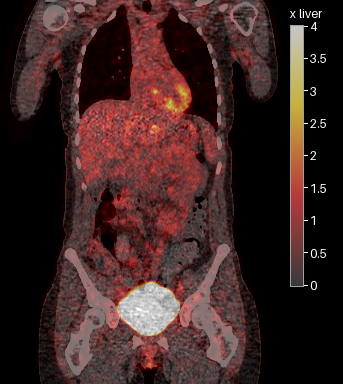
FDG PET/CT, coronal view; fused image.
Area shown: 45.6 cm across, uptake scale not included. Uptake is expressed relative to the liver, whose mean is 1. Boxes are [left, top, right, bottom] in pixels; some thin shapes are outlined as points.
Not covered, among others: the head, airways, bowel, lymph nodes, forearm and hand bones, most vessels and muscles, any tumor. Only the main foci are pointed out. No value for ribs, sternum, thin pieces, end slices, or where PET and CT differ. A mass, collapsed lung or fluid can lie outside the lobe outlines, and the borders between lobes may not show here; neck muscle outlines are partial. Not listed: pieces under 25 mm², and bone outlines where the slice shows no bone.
The plane lies in the middle of the trunk.
| Structure | Location | Uptake |
|---|---|---|
| bladder | [132, 314, 171, 330] | peak above the display maximum of 4 x liver |
| gallbladder | [109, 161, 119, 173] | - |
| liver | [79, 100, 180, 190] | here 1.0 times the whole liver's mean |
| lower lobe of the left lung | [185, 104, 217, 129] | about 0.2 x liver |
| lower lobe of the right lung | outline 90,92 112,92 113,94 128,97 127,99 107,97 106,99 96,100 85,107 79,115 78,100 | - |
| middle lobe of the right lung | [79, 60, 131, 99] | about 0.2 x liver |
| upper lobe of the left lung | [164, 9, 216, 106] | about 0.2 x liver |
| upper lobe of the right lung | [83, 6, 130, 62] | about 0.2 x liver |
| pancreas | outline 170,141 174,141 177,144 178,147 174,153 159,159 152,157 145,167 144,175 141,179 134,184 125,184 123,182 125,167 134,152 144,151 145,149 160,149 | about 0.9 x liver |
| spleen | [195, 119, 215, 162] | about 0.8 x liver |
| stomach with its contents | [172, 119, 197, 148] | about 0.9 x liver |
| heart muscle | outline 168,69 175,69 180,72 191,92 189,105 179,112 170,112 162,109 154,97 155,88 162,102 168,107 180,107 186,102 187,94 184,84 178,75 166,71 | up to 3.4 x liver |
| right atrium | [128, 66, 153, 102] | about 1.0 x liver |
| left ventricle | [154, 70, 186, 107] | about 1.3 x liver |
| aorta | [138, 31, 161, 75] | about 0.9 x liver |
| left iliac artery | [178, 281, 180, 286] | - |
| right iliac artery | [115, 278, 118, 285] | - |
| left external iliac or femoral vein | [175, 287, 183, 299] | - |
| right external iliac vein | [114, 286, 120, 297] | - |
| IVC | [132, 100, 145, 109] | - |
| pulmonary artery | [151, 45, 166, 58] | about 0.9 x liver |
| left gluteus medius | [220, 256, 240, 316] | about 0.3 x liver |
| right gluteus medius | [56, 273, 70, 323] | about 0.3 x liver |
| left gluteus minimus | [213, 264, 228, 316] | about 0.2 x liver |
| right gluteus minimus | [70, 264, 82, 308] | about 0.3 x liver |
| left iliopsoas muscle | outline 214,251 214,263 209,272 205,274 202,282 193,292 187,295 184,294 181,286 182,274 186,271 193,273 211,257 | about 0.3 x liver |
| right iliopsoas muscle | [83, 262, 114, 297] | about 0.4 x liver |
| left iliac bone and acetabulum | outline 221,243 225,243 228,246 228,253 221,259 216,268 214,279 209,286 208,302 198,305 193,311 191,310 186,326 182,326 179,319 182,303 198,289 206,274 212,269 218,246 | about 0.6 x liver |
| left pubis | [157, 337, 167, 349] | - |
| right iliac bone and acetabulum | outline 69,248 75,251 82,269 95,289 101,296 111,300 115,306 119,314 119,323 116,326 110,327 102,312 88,304 87,290 80,279 78,270 64,255 66,249 | about 0.5 x liver |
| right pubis | [132, 336, 141, 348] | - |
| left clavicle | [195, 0, 211, 6] | - |
| right clavicle | [67, 0, 94, 5] | - |
| left femur | [191, 305, 237, 367] | about 0.3 x liver |
| right femur | [65, 308, 103, 374] | about 0.3 x liver |
| left humerus | [230, 0, 257, 36] | about 0.2 x liver |
| right humerus | [43, 4, 67, 31] | about 0.3 x liver |
| left scapula | [219, 3, 226, 11] | - |
| right scapula | [73, 3, 83, 12] and [46, 0, 59, 3] and [67, 7, 69, 15] | about 0.3 x liver |
| right ribs | [107, 12, 115, 21] and [92, 29, 95, 36] and [81, 45, 85, 53] and [78, 63, 80, 72] and [76, 78, 79, 87] and [74, 95, 77, 103] and [76, 111, 78, 121] and [76, 133, 77, 144] and [76, 157, 79, 168] and [81, 183, 85, 188] | - |
| left ribs | [178, 15, 186, 21] and [197, 28, 200, 34] and [207, 44, 211, 52] and [212, 59, 216, 66] and [215, 76, 216, 87] and [217, 95, 220, 105] and [217, 113, 219, 124] and [217, 136, 220, 148] and [217, 161, 220, 172] | - |
Increased uptake in or close to the bladder lies at [117, 281, 179, 335]; peak above the display maximum of 4 x liver. The bladder's uptake reaches beyond its CT outline.